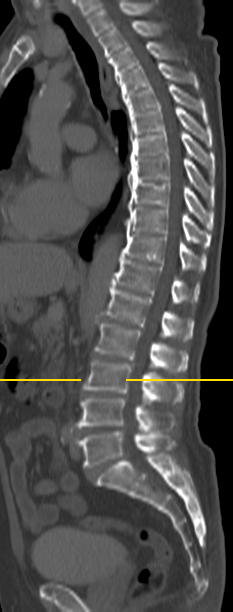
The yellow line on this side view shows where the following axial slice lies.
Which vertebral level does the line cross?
The slice is at L3.
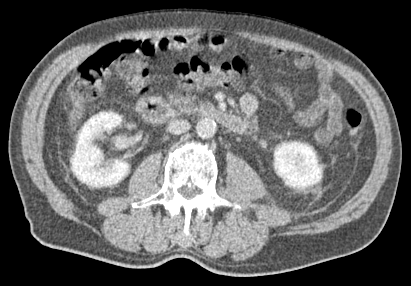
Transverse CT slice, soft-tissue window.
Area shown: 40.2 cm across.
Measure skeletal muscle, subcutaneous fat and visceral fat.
Visceral fat: 221 cm²
Subcutaneous fat: 163 cm²
Skeletal muscle: 154 cm², mean density 37 HU